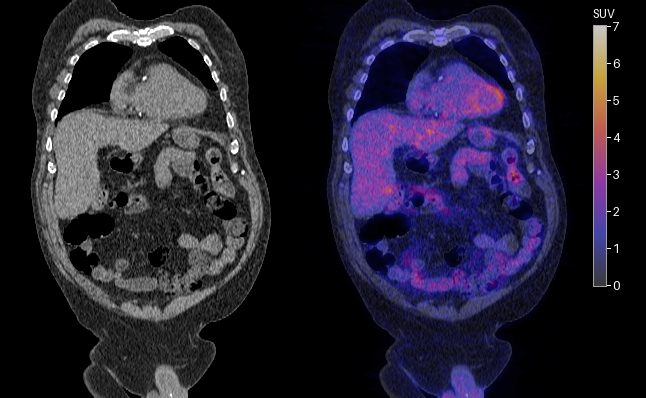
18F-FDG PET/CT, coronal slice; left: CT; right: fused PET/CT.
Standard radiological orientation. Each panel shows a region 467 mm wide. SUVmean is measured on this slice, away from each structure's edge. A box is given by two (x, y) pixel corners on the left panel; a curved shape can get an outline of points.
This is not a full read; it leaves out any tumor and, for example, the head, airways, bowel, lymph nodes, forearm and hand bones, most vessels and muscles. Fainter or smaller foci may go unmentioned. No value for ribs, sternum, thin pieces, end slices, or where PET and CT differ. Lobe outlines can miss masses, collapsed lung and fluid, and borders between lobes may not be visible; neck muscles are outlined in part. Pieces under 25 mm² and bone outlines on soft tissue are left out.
The plane lies in the front part of the trunk.
Anatomy and uptake:
Liver: (53, 111)-(168, 217); SUVmean about 2.2
Right middle lobe: (57, 73)-(116, 119); SUVmean about 0.4, well below the liver
Left upper lobe: outline (173, 38) (183, 39) (199, 54) (210, 73) (215, 89) (206, 87) (190, 70) (183, 67) (170, 55) (159, 50) (161, 43); SUVmean about 0.5, well below the liver
Right upper lobe: (73, 43)-(130, 74); SUVmean about 0.4, well below the liver
Stomach: (172, 128)-(198, 147) and (129, 154)-(141, 166); SUVmean about 1.7, below the liver
Myocardium: (168, 84)-(207, 117); SUVmean about 2.8, above the liver
Right atrium: (109, 71)-(133, 112); SUVmean about 1.8, below the liver
Left ventricle: (184, 94)-(201, 108); SUVmean about 2.6, above the liver
Right ventricle: (133, 64)-(189, 119); SUVmean about 1.9, similar to the liver
Sternum: (136, 28)-(151, 46)
Right ribs: (86, 41)-(97, 50) and (71, 54)-(78, 65) and (65, 73)-(70, 82) and (58, 90)-(64, 98) and (51, 109)-(56, 119) and (46, 139)-(50, 149) and (48, 161)-(52, 170)
Left ribs: (188, 39)-(197, 50) and (203, 56)-(210, 67) and (211, 71)-(217, 82) and (220, 88)-(224, 100) and (227, 113)-(232, 127) and (232, 139)-(237, 144)